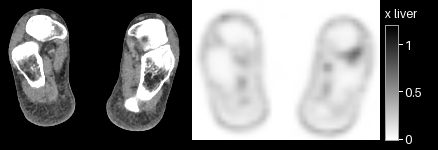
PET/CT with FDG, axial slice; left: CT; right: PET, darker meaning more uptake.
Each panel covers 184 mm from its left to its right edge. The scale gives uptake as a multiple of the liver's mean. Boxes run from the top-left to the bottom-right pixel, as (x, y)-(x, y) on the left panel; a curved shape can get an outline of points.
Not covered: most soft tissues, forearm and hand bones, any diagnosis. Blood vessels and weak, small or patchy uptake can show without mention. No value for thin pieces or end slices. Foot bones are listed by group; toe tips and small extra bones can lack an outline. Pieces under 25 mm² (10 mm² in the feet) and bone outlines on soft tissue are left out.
Ankle or foot level.
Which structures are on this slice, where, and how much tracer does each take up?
Structures:
- Left tarsal bones: (125, 19)-(173, 112); mean uptake 0.2 times the liver's
- Right tarsal bones: (12, 15)-(65, 89); mean uptake 0.1 times the liver's